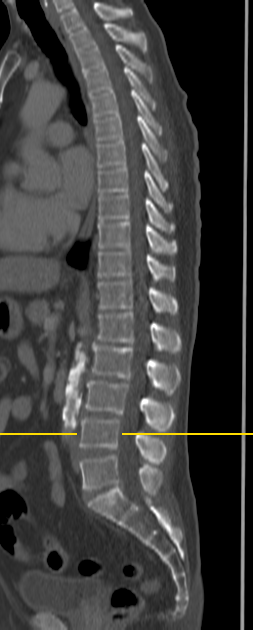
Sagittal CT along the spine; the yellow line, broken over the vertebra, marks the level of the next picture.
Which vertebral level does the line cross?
The line runs through the body of L4.
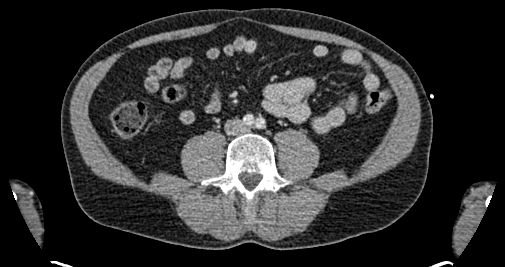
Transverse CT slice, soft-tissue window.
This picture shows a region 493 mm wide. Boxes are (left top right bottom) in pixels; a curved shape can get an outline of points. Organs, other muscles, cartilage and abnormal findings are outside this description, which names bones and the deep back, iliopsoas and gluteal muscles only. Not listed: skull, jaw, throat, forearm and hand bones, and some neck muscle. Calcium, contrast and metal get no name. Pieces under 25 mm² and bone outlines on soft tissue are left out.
| Structure | Location |
|---|---|
| L4 vertebra | (201 134 288 198) |
| left deep back muscles | (258 187 320 237) |
| right deep back muscles | (178 190 245 238) |
| left psoas | (277 130 316 177) |
| right psoas | (183 133 224 177) |